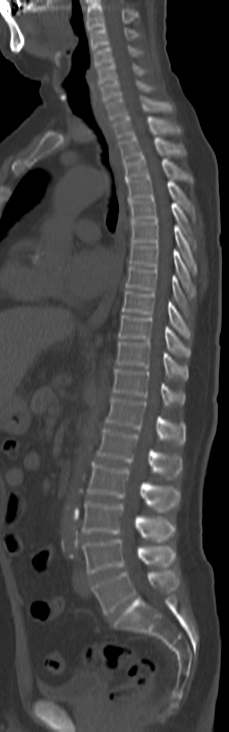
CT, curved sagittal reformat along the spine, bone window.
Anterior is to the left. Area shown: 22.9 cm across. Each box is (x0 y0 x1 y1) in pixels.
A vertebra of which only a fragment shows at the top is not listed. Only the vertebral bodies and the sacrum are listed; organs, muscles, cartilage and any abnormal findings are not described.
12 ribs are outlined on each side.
Levels are numbered from the top of the neck down, with 7 cervical, then 12 thoracic (whether or not they carry ribs), then lumbar. Counted this way, this spine has six lumbar vertebrae, the last being L6. Such a spine can be numbered in other ways too.
C2: (87 0 103 29) (only partly shown). C3: (90 30 107 45). The C4 vertebra is at (95 49 111 62). C5: (98 66 116 80). C6 at (101 84 119 99). C7: (107 100 127 117). T1 at (114 120 133 136). T2: (120 141 139 158). T3: (126 161 147 176). The T4 vertebra is at (129 180 152 197). T5: (131 201 155 218). T6: (132 222 158 242). T7: (131 246 158 266). T8: (128 270 156 290). The T9 vertebra is at (124 293 153 314). T10 at (120 318 151 338). T11: (117 342 149 365). T12 at (114 369 147 395). L1: (108 399 144 426). The L2 vertebra is at (98 429 135 460). The L3 vertebra is at (90 465 128 496). L4 at (84 503 122 533). The L5 vertebra is at (84 540 123 571). The L6 vertebra is at (95 573 133 611). Sacrum and coccyx: (114 597 198 719).